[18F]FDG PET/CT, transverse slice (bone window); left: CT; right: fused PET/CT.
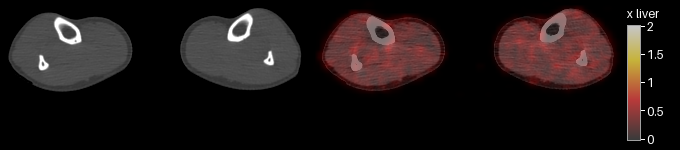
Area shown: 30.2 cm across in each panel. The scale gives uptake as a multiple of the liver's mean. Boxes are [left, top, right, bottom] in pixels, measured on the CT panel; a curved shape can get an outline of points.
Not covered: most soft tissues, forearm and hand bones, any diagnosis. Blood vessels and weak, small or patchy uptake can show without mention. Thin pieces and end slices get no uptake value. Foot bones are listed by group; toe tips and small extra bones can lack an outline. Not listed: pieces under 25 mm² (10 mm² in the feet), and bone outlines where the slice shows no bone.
The slice passes through the lower legs.
[{"structure": "left fibula", "location": "[263, 50, 274, 65]"}, {"structure": "right fibula", "location": "[38, 54, 48, 70]"}, {"structure": "left tibia", "location": "[227, 13, 253, 43]", "uptake": "mean uptake 0.1 times the liver's"}, {"structure": "right tibia", "location": "[53, 16, 81, 45]", "uptake": "mean uptake 0.1 times the liver's"}]